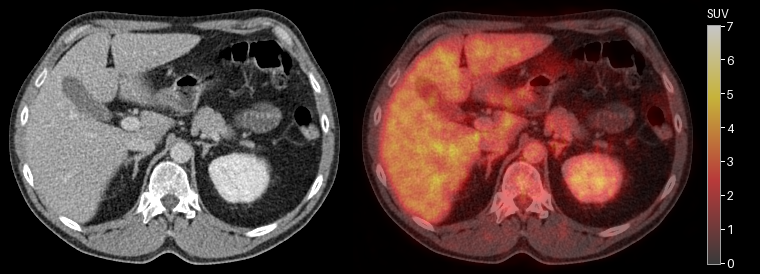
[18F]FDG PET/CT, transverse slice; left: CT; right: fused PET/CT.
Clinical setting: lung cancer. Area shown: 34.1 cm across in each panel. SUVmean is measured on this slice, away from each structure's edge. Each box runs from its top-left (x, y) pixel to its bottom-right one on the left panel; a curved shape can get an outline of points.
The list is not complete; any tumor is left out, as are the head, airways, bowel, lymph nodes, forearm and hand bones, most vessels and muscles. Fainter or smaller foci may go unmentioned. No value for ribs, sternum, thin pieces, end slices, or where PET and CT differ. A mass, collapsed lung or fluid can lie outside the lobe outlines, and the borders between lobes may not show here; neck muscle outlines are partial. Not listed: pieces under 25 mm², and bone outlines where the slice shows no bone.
Abdomen.
[{"structure": "left adrenal", "location": "(197, 141) to (216, 157)"}, {"structure": "right adrenal", "location": "(123, 153) to (149, 178)"}, {"structure": "gallbladder", "location": "(62, 76) to (110, 120)", "uptake": "mean SUV 2.6"}, {"structure": "left kidney", "location": "(208, 153) to (267, 201)", "uptake": "mean SUV 3.2"}, {"structure": "liver", "location": "(26, 31) to (199, 223)", "uptake": "mean SUV 3.3"}, {"structure": "pancreas", "location": "(193, 107) to (235, 138) and (240, 141) to (255, 147)", "uptake": "mean SUV 2.0"}, {"structure": "stomach with its contents", "location": "(160, 73) to (218, 112)", "uptake": "mean SUV 1.6"}, {"structure": "aorta", "location": "(170, 142) to (192, 163)", "uptake": "mean SUV 2.8"}, {"structure": "IVC", "location": "(128, 138) to (155, 152)", "uptake": "mean SUV 2.5"}, {"structure": "portal or splenic vein", "location": "(120, 116) to (139, 129) and (211, 135) to (219, 140)"}, {"structure": "left paraspinal muscles", "location": "(177, 218) to (241, 254)", "uptake": "mean SUV 0.9"}, {"structure": "right paraspinal muscles", "location": "(94, 219) to (164, 251)", "uptake": "mean SUV 1.0"}, {"structure": "vertebra", "location": "(143, 162) to (195, 221)", "uptake": "mean SUV 2.5"}, {"structure": "right ribs", "location": "(36, 70) to (45, 86) and (22, 107) to (27, 124) and (23, 165) to (33, 186) and (137, 194) to (148, 211) and (62, 218) to (81, 231)"}, {"structure": "left ribs", "location": "(310, 76) to (319, 92) and (322, 116) to (327, 132) and (308, 176) to (321, 198) and (190, 195) to (199, 209) and (246, 225) to (275, 235)"}]